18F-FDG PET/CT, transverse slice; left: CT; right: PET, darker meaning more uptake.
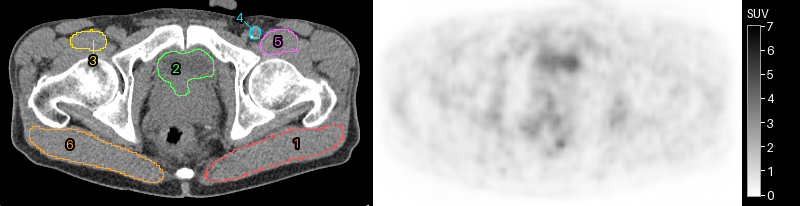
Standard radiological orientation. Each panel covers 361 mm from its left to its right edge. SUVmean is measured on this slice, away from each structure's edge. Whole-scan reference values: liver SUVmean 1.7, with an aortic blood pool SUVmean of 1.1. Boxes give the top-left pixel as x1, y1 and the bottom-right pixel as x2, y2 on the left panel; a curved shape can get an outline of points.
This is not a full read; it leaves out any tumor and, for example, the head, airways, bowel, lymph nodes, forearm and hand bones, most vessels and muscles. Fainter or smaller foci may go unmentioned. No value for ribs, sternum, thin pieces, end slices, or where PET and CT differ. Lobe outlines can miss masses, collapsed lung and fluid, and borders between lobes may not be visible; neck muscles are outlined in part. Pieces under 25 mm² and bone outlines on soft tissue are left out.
Pelvic level.
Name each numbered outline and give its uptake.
1: left gluteus maximus, mean SUV 0.7
2: bladder, SUV up to 4.3 here
3: right iliopsoas muscle, mean SUV 0.8
4: left femoral artery
5: left iliopsoas muscle, mean SUV 0.8
6: right gluteus maximus, mean SUV 0.7
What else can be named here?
Right femoral artery: x1=106 y1=26 x2=116 y2=36
Left femoral vein: x1=241 y1=31 x2=249 y2=39
Right femoral vein: x1=117 y1=29 x2=125 y2=38
Left pelvic bone: outline 193,25 206,26 230,45 259,57 242,80 242,88 249,97 251,95 271,109 274,116 255,125 242,138 230,138 237,110 235,69 200,45 187,47 187,29; mean SUV 1.5
Right acetabulum, ischium and pubis: outline 164,25 179,26 182,45 170,45 148,61 140,59 132,65 131,124 136,139 129,141 96,118 93,112 124,90 124,77 113,62 113,55 137,45; mean SUV 1.6
Coccyx or lowest sacrum: x1=177 y1=168 x2=192 y2=178
Left femur: x1=249 y1=58 x2=337 y2=127; mean SUV 0.8
Right femur: x1=28 y1=57 x2=117 y2=127; mean SUV 0.8
Increased uptake in or close to the bladder lies at x1=197 y1=60 x2=202 y2=65; SUV up to 4.3 here.